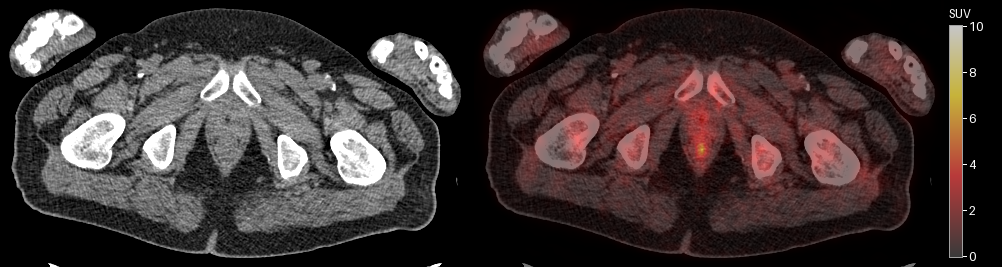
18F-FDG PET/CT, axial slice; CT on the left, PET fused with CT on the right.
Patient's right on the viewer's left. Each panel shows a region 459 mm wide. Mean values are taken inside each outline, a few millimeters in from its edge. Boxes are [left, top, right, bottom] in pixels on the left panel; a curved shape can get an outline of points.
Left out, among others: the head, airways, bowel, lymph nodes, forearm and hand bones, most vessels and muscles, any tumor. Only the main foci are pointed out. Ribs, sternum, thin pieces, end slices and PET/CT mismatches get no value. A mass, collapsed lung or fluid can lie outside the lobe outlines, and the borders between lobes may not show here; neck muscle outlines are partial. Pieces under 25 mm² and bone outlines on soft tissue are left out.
Pelvis.
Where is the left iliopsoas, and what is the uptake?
At [337, 100, 362, 128]; SUVmean about 1.0.
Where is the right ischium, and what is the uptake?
At [143, 125, 176, 168]; SUVmean about 2.0.
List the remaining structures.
Right pubic bone: [201, 69, 228, 101]; SUVmean about 2.2
Right gluteus maximus: [47, 166, 200, 229]; SUVmean about 0.7
Left pubic bone: [233, 69, 260, 108]; SUVmean about 2.5
Right iliopsoas: [96, 82, 126, 108]; SUVmean about 1.0
Left ischium: [277, 134, 306, 179]; SUVmean about 2.5
Right femur: [61, 112, 125, 168]; SUVmean about 1.4
Left gluteus maximus: [238, 188, 394, 232]; SUVmean about 0.7
Left femur: [330, 129, 385, 185]; SUVmean about 1.5
Further areas of uptake in the abdomen or pelvis: [223, 142, 231, 155]; peak SUV 6.3 in this picture.